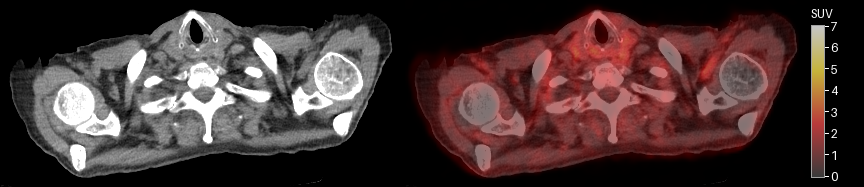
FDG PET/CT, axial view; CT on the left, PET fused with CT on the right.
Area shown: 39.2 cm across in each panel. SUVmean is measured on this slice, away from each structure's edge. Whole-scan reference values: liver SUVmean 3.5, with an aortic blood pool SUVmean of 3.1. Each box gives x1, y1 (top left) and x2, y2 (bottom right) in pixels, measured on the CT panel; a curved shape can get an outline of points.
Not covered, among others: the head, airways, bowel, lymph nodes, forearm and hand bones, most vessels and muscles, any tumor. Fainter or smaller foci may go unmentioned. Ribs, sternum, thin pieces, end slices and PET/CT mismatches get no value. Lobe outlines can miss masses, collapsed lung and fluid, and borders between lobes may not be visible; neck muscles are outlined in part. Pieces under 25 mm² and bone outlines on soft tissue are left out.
Level of the thoracic inlet.
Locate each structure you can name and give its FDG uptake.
Anatomy and uptake:
- Left thyroid lobe: x1=215 y1=45 x2=220 y2=51
- Left deep back muscles: x1=214 y1=108 x2=238 y2=137; SUVmean about 1.4
- Right deep back muscles: x1=175 y1=111 x2=202 y2=140; SUVmean about 1.4
- Left clavicle: x1=255 y1=39 x2=277 y2=75; SUVmean about 0.5
- Right clavicle: x1=128 y1=51 x2=144 y2=83; SUVmean about 0.9
- Left humerus: x1=314 y1=52 x2=362 y2=100; SUVmean about 0.4
- Right humerus: x1=53 y1=82 x2=94 y2=127; SUVmean about 0.5
- Left scapula: x1=292 y1=87 x2=332 y2=113 and x1=333 y1=111 x2=352 y2=134; SUVmean about 0.6
- Right scapula: x1=74 y1=112 x2=119 y2=134 and x1=70 y1=144 x2=85 y2=169; SUVmean about 0.9
- Vertebrae (parts of two levels): x1=187 y1=64 x2=217 y2=87 and outline 217,89 233,96 235,102 221,104 213,110 209,128 211,140 208,142 203,139 206,122 198,109 188,107 177,112 170,109 185,93 206,104; SUVmean about 1.8
- Right ribs: x1=145 y1=77 x2=162 y2=86 and x1=143 y1=96 x2=175 y2=112
- Left ribs: x1=244 y1=67 x2=260 y2=77 and x1=225 y1=84 x2=269 y2=101